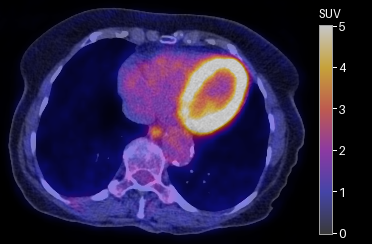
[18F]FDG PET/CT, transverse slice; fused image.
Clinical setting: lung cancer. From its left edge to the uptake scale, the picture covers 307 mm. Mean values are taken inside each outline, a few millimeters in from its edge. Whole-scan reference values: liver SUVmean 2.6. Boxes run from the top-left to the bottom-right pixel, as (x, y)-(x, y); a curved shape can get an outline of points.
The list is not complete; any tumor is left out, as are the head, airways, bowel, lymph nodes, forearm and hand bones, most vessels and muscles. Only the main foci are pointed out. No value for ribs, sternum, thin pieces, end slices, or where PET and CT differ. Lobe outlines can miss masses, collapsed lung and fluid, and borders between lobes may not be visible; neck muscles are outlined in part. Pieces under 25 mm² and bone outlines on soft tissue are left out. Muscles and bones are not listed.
The slice passes through the chest.
| Structure | Location | Uptake |
|---|---|---|
| left lower lobe | (168, 116)-(269, 210) | SUVmean 0.6, well below the liver |
| right lower lobe | (37, 87)-(146, 196) | SUVmean 0.6, well below the liver |
| right middle lobe | (51, 39)-(133, 95) | SUVmean 0.5, well below the liver |
| left upper lobe | (237, 85)-(266, 116) | - |
| myocardium | outline (219, 57) (230, 57) (241, 65) (246, 73) (246, 89) (232, 119) (218, 129) (200, 132) (188, 126) (177, 112) (174, 94) (194, 71) | above SUV 5, the top of the scale |
| right atrium | (119, 65)-(169, 121) | SUVmean 1.9, below the liver |
| left ventricle | (182, 63)-(238, 122) | SUVmean 3.3, above the liver |
| right ventricle | (145, 51)-(218, 98) | SUVmean 2.2, below the liver |
| aorta | (162, 130)-(193, 166) | SUVmean 2.0, below the liver |
| inferior vena cava | (122, 102)-(150, 122) | - |